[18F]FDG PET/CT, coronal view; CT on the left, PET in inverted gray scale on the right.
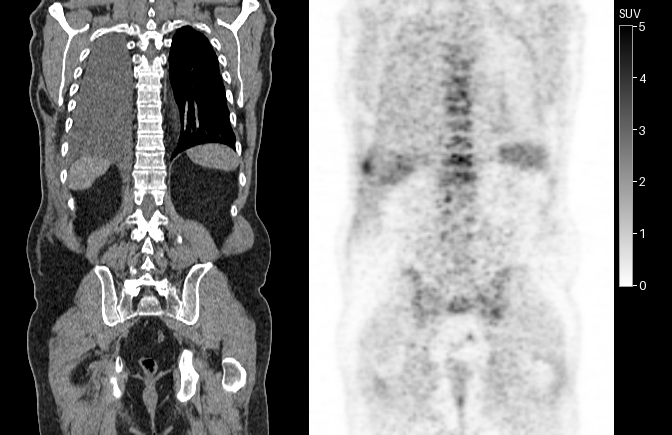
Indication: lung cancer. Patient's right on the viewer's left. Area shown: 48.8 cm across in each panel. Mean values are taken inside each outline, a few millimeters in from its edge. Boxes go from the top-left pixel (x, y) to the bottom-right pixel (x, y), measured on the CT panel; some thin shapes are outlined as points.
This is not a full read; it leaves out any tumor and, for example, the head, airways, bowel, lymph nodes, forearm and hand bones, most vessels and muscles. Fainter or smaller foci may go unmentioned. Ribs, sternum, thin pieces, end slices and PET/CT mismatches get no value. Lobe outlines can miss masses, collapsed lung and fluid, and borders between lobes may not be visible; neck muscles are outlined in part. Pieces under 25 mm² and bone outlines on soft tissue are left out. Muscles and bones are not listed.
The plane lies in the back part of the trunk.
Liver (68, 156) to (109, 190): SUVmean 2.2. Left upper lobe (170, 26) to (217, 66): SUVmean 0.6. The spleen is at (187, 142) to (238, 170), SUVmean 2.2. Aorta: (168, 90) to (178, 130).
There is a focus of increased uptake in the spine (peak above SUV 5, the top of the scale), at (149, 157) to (156, 162).